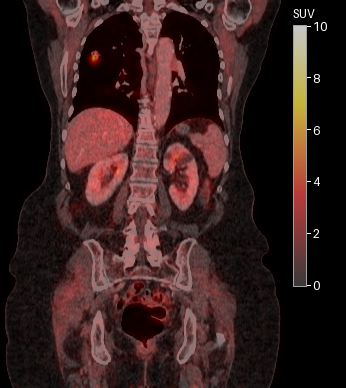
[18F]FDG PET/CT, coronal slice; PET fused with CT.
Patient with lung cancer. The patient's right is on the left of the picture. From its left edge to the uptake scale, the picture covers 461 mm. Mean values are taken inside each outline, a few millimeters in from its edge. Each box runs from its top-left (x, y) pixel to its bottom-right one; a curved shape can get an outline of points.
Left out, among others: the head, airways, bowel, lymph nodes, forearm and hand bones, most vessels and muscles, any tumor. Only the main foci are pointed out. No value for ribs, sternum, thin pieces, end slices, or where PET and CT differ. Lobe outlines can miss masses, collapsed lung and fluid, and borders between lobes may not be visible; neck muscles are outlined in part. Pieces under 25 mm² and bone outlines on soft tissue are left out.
The plane lies in the middle of the trunk.
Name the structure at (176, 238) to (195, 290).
Left ilium, SUVmean about 1.1.
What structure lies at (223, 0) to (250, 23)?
Left humerus, SUVmean about 0.5.
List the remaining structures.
Right kidney: (85, 154) to (127, 205); SUVmean about 2.7, similar to the liver
Left psoas: (158, 182) to (170, 218); SUVmean about 0.7
Left lower lobe: (165, 69) to (222, 132); SUVmean about 0.5, well below the liver
Right upper lobe: (79, 13) to (141, 76); SUVmean about 0.5, well below the liver
Right lower lobe: (71, 56) to (141, 128); SUVmean about 0.5, well below the liver
Right gluteus maximus: (51, 281) to (79, 338) and (71, 373) to (80, 387) and (64, 356) to (70, 365); SUVmean about 1.6
Pulmonary artery: (173, 62) to (184, 78)
Left clavicle: (196, 0) to (205, 8)
Stomach: (175, 124) to (188, 134)
Right hip bone: (90, 311) to (110, 365); SUVmean about 1.0
Right clavicle: (99, 0) to (107, 5)
Spleen: (191, 124) to (227, 175); SUVmean about 2.0, below the liver
Left ribs: (166, 4) to (186, 12) and (160, 13) to (164, 18) and (201, 21) to (206, 27) and (214, 37) to (218, 44) and (218, 51) to (222, 57) and (220, 62) to (223, 68) and (218, 73) to (221, 81) and (217, 90) to (220, 98) and (219, 109) to (223, 119) and (225, 135) to (227, 145) and (225, 161) to (227, 170) and (217, 186) to (221, 190)
Left hip bone: (176, 307) to (195, 363); SUVmean about 0.9
Right ribs: (117, 4) to (128, 10) and (133, 15) to (138, 20) and (94, 21) to (102, 27) and (81, 37) to (84, 44) and (75, 52) to (79, 59) and (73, 64) to (76, 70) and (73, 75) to (77, 81) and (71, 88) to (75, 96) and (69, 107) to (72, 117) and (62, 131) to (65, 140) and (60, 159) to (63, 168) and (65, 182) to (69, 188)
Right psoas: (113, 182) to (126, 222); SUVmean about 1.2
Aorta: (153, 37) to (173, 128); SUVmean about 1.9, below the liver
Left scapula: (222, 13) to (235, 31) and (204, 2) to (212, 12) and (228, 77) to (231, 93); SUVmean about 0.8
Right gluteus medius: (68, 246) to (91, 297); SUVmean about 1.1
Right humerus: (56, 0) to (80, 14); SUVmean about 0.4
Left kidney: (163, 144) to (197, 211); SUVmean about 2.6, similar to the liver
Left upper lobe: (160, 11) to (219, 78); SUVmean about 0.4, well below the liver
Right scapula: (60, 51) to (67, 95) and (65, 4) to (82, 27) and (92, 0) to (99, 6); SUVmean about 1.0
Left gluteus medius: (191, 246) to (213, 305); SUVmean about 0.9
Right ilium: (83, 238) to (106, 290); SUVmean about 1.2
Left gluteus maximus: (214, 292) to (231, 329) and (212, 375) to (218, 387); SUVmean about 1.0
Left femur: (217, 334) to (223, 344)
Liver: (64, 107) to (131, 171); SUVmean about 2.5
Sacrum: (127, 253) to (178, 284) and (103, 253) to (133, 286); SUVmean about 1.1
Vertebrae (parts of 13 levels): (132, 0) to (141, 3) and (154, 0) to (161, 1) and (154, 0) to (164, 10) and (126, 4) to (142, 10) and (140, 15) to (159, 29) and (144, 30) to (158, 40) and (148, 41) to (155, 51) and (139, 114) to (150, 126) and (137, 129) to (155, 143) and (134, 146) to (156, 160) and (130, 163) to (156, 181) and (128, 184) to (155, 201) and (127, 202) to (140, 213) and (142, 202) to (153, 215) and outline (148, 219) (154, 227) (164, 227) (164, 230) (153, 231) (150, 234) (150, 241) (148, 243) (146, 241) (148, 238) (145, 233) (146, 221) and (122, 221) to (134, 233) and (144, 234) to (159, 254) and (123, 236) to (138, 254); SUVmean about 1.7
On PET there is increased uptake at (173, 154) to (178, 158), in or next to the left kidney (peak SUV 4.6 in this picture). On PET there is increased uptake at (116, 165) to (120, 173), in or next to the right kidney (peak SUV 5.1 in this picture).
A focus of increased uptake lies in the right lung field, in or next to the right upper lobe, at (90, 54) to (97, 63); peak SUV 5.8 in this picture.